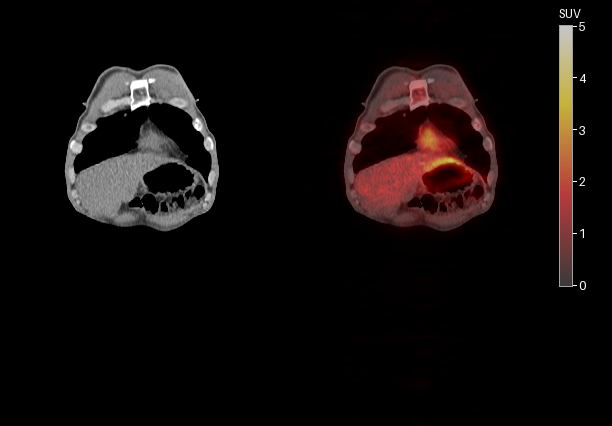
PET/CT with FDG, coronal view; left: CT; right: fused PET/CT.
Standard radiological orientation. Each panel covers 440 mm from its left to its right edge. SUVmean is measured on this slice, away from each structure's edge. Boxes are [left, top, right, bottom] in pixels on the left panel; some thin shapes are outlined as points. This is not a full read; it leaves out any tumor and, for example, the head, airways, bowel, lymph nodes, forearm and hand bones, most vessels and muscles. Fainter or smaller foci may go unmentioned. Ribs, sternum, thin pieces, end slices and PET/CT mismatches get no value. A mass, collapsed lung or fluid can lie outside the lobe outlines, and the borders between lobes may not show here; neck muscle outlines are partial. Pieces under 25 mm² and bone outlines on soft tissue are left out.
The plane lies in the front part of the trunk.
| Structure | Location | Uptake |
|---|---|---|
| liver | [77, 154, 168, 213] | SUVmean 1.4 |
| left lower lobe | [198, 169, 208, 179] | - |
| right lower lobe | [74, 167, 83, 170] | - |
| right middle lobe | [74, 113, 145, 166] | SUVmean 0.3 |
| left upper lobe | [149, 105, 209, 170] | SUVmean 0.3 |
| right upper lobe | [137, 109, 145, 113] | - |
| stomach | [141, 160, 195, 194] | SUVmean 1.0; within 1 cm of its outline or inside it: peak SUV 4.1 in this picture |
| right ventricle | [141, 133, 164, 151] | SUVmean 2.6 |
| sternum | [129, 81, 148, 110] | - |